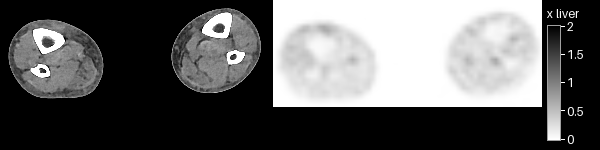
PET/CT with FDG, transverse slice; CT on the left, PET in inverted gray scale on the right.
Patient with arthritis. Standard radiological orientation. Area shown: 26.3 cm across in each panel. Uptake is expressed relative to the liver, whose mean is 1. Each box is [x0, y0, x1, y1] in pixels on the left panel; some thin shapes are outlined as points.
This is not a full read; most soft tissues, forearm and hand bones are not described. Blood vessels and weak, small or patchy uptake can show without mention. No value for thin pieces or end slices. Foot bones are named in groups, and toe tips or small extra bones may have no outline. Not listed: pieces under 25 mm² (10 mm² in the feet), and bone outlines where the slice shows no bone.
The slice passes through the lower legs.
[{"structure": "left fibula", "location": "[227, 50, 245, 64]"}, {"structure": "right fibula", "location": "[31, 63, 50, 76]"}, {"structure": "left tibia", "location": "[203, 11, 233, 38]", "uptake": "about 0.2 x liver"}, {"structure": "right tibia", "location": "[32, 26, 64, 53]", "uptake": "about 0.2 x liver"}]